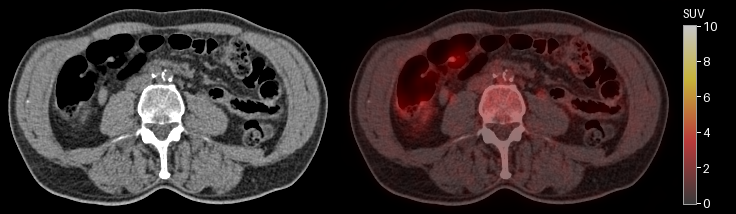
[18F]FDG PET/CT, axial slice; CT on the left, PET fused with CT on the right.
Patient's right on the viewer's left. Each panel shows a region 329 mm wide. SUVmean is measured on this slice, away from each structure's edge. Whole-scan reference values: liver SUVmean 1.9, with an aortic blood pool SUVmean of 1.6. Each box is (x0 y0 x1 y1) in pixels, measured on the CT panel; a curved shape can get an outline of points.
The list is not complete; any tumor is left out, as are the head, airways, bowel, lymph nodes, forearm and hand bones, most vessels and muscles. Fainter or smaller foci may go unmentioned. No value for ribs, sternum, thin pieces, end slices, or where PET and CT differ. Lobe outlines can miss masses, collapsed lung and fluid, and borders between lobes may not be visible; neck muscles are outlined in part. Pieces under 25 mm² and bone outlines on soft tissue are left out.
Abdomen.
Outlined structures:
Left common iliac artery: (162 69 172 79)
Right common iliac artery: (150 66 160 76)
Left paraspinal muscles: (172 142 237 190); mean SUV 0.8
Right paraspinal muscles: (92 145 158 192); mean SUV 0.7
Left psoas muscle: (187 96 224 135); mean SUV 0.8
Right psoas muscle: (101 91 134 133); mean SUV 0.8
Vertebra: (138 85 183 124) and outline 178,126 181,128 178,139 172,139 166,146 166,172 169,175 162,178 159,175 159,151 152,142 142,141 141,129 147,129 159,142 164,142; mean SUV 2.2